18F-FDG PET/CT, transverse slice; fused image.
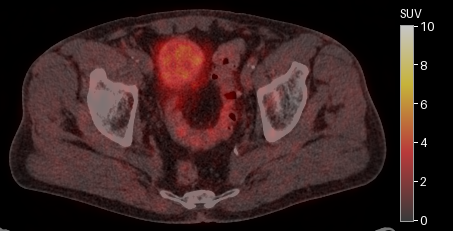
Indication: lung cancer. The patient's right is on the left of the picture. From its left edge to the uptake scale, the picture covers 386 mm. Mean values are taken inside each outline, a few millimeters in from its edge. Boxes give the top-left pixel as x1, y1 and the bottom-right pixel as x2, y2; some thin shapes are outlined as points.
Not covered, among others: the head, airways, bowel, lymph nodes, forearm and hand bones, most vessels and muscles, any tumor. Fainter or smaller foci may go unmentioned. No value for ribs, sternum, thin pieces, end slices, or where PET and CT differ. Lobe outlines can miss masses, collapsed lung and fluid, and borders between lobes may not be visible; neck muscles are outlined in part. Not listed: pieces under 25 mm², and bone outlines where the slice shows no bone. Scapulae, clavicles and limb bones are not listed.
Pelvis.
Structures:
- Left iliac artery: x1=247 y1=57 x2=257 y2=68
- Right iliac artery: x1=127 y1=49 x2=140 y2=59
- Left iliac vein: x1=241 y1=66 x2=251 y2=86
- Right iliac vein: x1=136 y1=54 x2=152 y2=73
- Left gluteus maximus: x1=238 y1=134 x2=365 y2=206; mean SUV 0.7
- Right gluteus maximus: x1=30 y1=138 x2=165 y2=208; mean SUV 0.8
- Left gluteus medius: outline 335,61 348,64 354,74 362,106 360,133 319,137 292,146 296,138 311,134 333,108 332,64; mean SUV 0.8
- Right gluteus medius: x1=29 y1=75 x2=69 y2=139; mean SUV 0.9
- Left gluteus minimus: outline 319,58 328,63 328,93 309,128 303,133 293,134 312,94 315,63; mean SUV 0.9
- Right gluteus minimus: outline 65,74 71,77 75,94 88,110 100,136 82,131 65,106 62,100; mean SUV 0.9
- Left iliopsoas muscle: x1=253 y1=37 x2=314 y2=83; mean SUV 0.8
- Right iliopsoas muscle: x1=75 y1=43 x2=137 y2=83; mean SUV 0.9
- Left pelvic bone: x1=256 y1=61 x2=308 y2=142; mean SUV 0.7
- Right pelvic bone: x1=87 y1=69 x2=137 y2=146; mean SUV 0.7
- Sacrum: x1=161 y1=189 x2=238 y2=208; mean SUV 0.6
There is increased uptake at x1=175 y1=45 x2=202 y2=65, x1=175 y1=67 x2=188 y2=78 and x1=163 y1=55 x2=170 y2=65 (brightest of these: SUV up to 4.9 here).